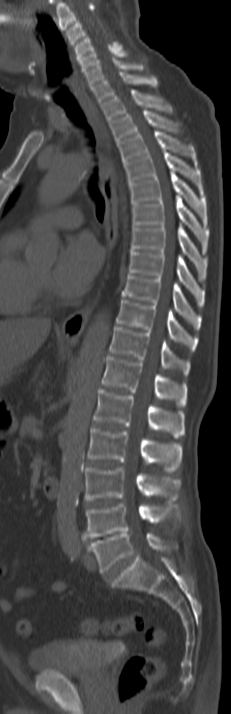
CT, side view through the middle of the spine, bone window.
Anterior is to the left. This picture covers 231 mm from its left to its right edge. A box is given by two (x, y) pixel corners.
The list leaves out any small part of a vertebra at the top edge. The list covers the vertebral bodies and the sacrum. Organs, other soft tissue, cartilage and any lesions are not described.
Vertebral bodies, top to bottom:
C2: (58, 3)-(76, 29) (with the dens)
C3: (67, 25)-(83, 40)
C4: (75, 40)-(91, 54)
C5: (80, 55)-(96, 67)
C6: (87, 69)-(101, 81)
C7: (94, 83)-(112, 98)
T1: (102, 99)-(124, 116)
T2: (110, 117)-(134, 138)
T3: (119, 138)-(144, 158)
T4: (125, 157)-(154, 179)
T5: (131, 180)-(160, 202)
T6: (133, 204)-(164, 224)
T7: (133, 228)-(165, 250)
T8: (130, 253)-(163, 275)
T9: (125, 278)-(160, 302)
T10: (117, 302)-(155, 328)
T11: (111, 327)-(148, 356)
T12: (102, 357)-(140, 387)
L1: (95, 390)-(133, 422)
L2: (89, 429)-(127, 458)
L3: (86, 468)-(124, 497)
L4: (87, 505)-(127, 536)
L5: (92, 534)-(133, 569)
Sacrum and coccyx: (111, 555)-(200, 701)